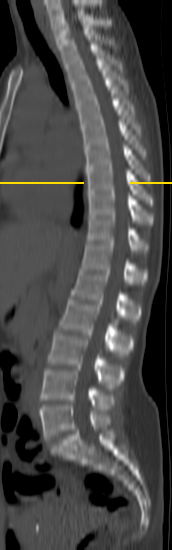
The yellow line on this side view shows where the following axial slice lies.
The slice is at T9.
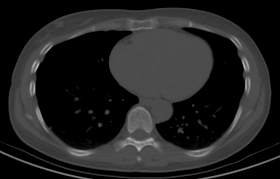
Axial CT, bone window.
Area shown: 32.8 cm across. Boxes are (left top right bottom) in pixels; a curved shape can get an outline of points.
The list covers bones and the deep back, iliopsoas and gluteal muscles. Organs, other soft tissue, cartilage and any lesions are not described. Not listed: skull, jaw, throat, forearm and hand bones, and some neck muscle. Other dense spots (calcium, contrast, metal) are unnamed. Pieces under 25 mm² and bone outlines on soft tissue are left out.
T9 vertebra: (127 107 152 132) and (114 138 159 150). Left 4th rib: (189 23 210 30). Left 5th rib at (231 37 242 49). The left 6th rib is at (242 59 249 72). Left 7th rib: (245 78 249 94). The left 8th rib is at (227 108 241 134). Left 9th rib: (185 147 211 156). Right 4th rib: (68 28 93 38). The right 5th rib is at (40 43 51 55). Right 6th rib at (31 61 38 74). Right 7th rib: (30 82 34 97). The right 8th rib is at (36 108 48 133). Right 9th rib: (68 149 93 156). The sternum is at (129 20 154 29). Left deep back muscles at (143 148 178 163). Right deep back muscles: (103 147 135 162).